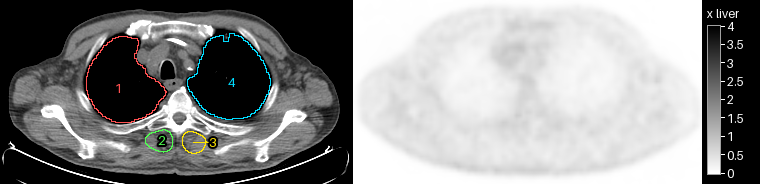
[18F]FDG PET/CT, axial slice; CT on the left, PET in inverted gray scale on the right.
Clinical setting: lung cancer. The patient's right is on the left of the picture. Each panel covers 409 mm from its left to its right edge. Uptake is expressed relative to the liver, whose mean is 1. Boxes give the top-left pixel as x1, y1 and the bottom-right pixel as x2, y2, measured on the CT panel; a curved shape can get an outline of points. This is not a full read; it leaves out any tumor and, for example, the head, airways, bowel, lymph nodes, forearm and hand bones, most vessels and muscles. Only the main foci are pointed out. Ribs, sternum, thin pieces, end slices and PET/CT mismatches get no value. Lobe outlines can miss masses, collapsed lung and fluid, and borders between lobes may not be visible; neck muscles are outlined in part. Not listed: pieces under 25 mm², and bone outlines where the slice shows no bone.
Chest.
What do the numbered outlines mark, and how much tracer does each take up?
1: right upper lobe, mean uptake 0.2 times the liver's
2: right deep back muscles, mean uptake 0.5 times the liver's
3: left deep back muscles, mean uptake 0.4 times the liver's
4: left upper lobe, mean uptake 0.2 times the liver's
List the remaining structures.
Left scapula: outline 290,109 302,111 305,117 287,126 272,141 267,151 267,161 256,161 254,151 245,145 239,145 237,149 230,147 225,151 218,151 245,138 264,138 280,124 284,114; mean uptake 0.5 times the liver's
Right scapula: outline 47,104 60,106 70,126 82,136 113,139 124,144 126,148 123,151 112,145 100,145 92,154 91,161 81,161 74,137 56,119 42,114 42,108; mean uptake 0.5 times the liver's
Sternum: x1=147 y1=21 x2=201 y2=39
Vertebrae (parts of two levels): x1=168 y1=87 x2=191 y2=110 and outline 172,109 178,110 171,116 175,124 181,125 187,118 183,111 188,111 209,132 206,134 190,127 183,130 169,127 153,130 148,128 152,122 164,119 and x1=174 y1=130 x2=182 y2=136
Right ribs: x1=126 y1=25 x2=134 y2=34 and x1=87 y1=36 x2=104 y2=63 and x1=79 y1=92 x2=90 y2=110 and outline 163,106 166,109 165,113 145,127 126,133 109,130 116,125 133,123 154,115
Left ribs: x1=240 y1=29 x2=258 y2=50 and x1=265 y1=85 x2=276 y2=109 and outline 194,108 199,114 215,122 235,127 248,127 249,130 236,135 212,130 195,117 192,112